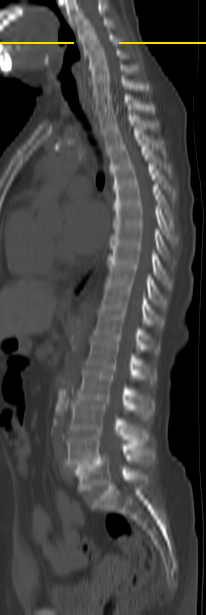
The yellow line on this side view shows where the following axial slice lies.
The line crosses the C4 vertebral body.
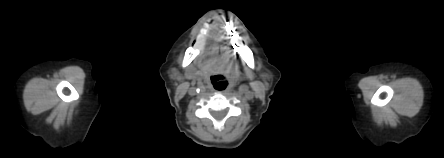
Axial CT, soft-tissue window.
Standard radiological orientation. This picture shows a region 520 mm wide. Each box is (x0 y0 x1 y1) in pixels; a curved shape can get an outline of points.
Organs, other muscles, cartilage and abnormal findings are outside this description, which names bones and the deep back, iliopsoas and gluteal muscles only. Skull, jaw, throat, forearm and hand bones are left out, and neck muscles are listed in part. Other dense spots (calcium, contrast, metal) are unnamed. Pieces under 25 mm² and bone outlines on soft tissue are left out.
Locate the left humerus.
At (371 86 393 105).
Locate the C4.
At (196 94 239 129).
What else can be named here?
Right humerus: (56 81 77 101)